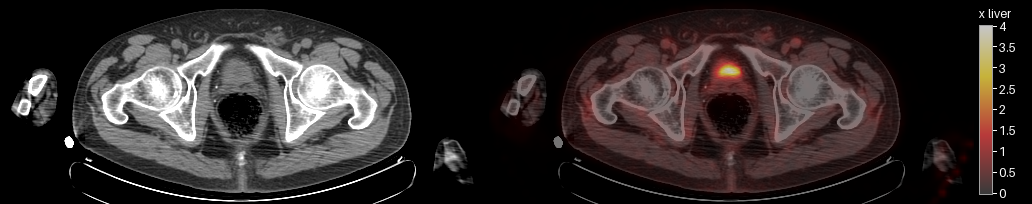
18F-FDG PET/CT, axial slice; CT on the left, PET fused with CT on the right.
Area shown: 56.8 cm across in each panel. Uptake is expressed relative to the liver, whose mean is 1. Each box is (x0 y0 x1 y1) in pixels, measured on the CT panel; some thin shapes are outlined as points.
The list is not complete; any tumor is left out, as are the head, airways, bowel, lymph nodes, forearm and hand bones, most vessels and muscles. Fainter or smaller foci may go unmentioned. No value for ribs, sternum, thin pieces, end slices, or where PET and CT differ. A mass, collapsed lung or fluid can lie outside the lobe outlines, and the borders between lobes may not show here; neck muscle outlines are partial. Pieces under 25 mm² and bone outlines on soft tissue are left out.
Pelvis.
| Structure | Location | Uptake |
|---|---|---|
| bladder | (221 57 253 81) | up to 3.9 x liver |
| left femoral artery | (301 38 311 47) | - |
| right femoral artery | (172 39 180 48) | - |
| left femoral vein | (291 43 300 53) | - |
| right femoral vein | (181 44 187 51) | - |
| left gluteus maximus | outline 377,124 383,126 382,136 364,152 275,177 266,177 260,171 262,164 288,151 316,146 345,134 365,131 | about 0.2 x liver |
| right gluteus maximus | outline 101,125 149,136 174,148 219,163 224,167 225,174 220,178 205,177 126,151 104,138 | about 0.3 x liver |
| left iliopsoas muscle | (311 43 340 63) | about 0.3 x liver |
| right iliopsoas muscle | (144 44 171 60) | about 0.3 x liver |
| left pelvic bone around the acetabulum | outline 264,48 302,66 292,80 292,94 297,99 322,108 324,112 290,141 285,140 285,83 280,76 268,70 262,53 | about 0.2 x liver |
| right pelvic bone around the acetabulum | outline 213,45 217,46 217,58 210,71 194,83 195,134 192,140 186,140 159,114 186,95 188,84 179,74 178,66 201,56 | about 0.2 x liver |
| left femur | (297 64 375 128) | about 0.1 x liver |
| right femur | (102 66 181 123) | about 0.2 x liver |